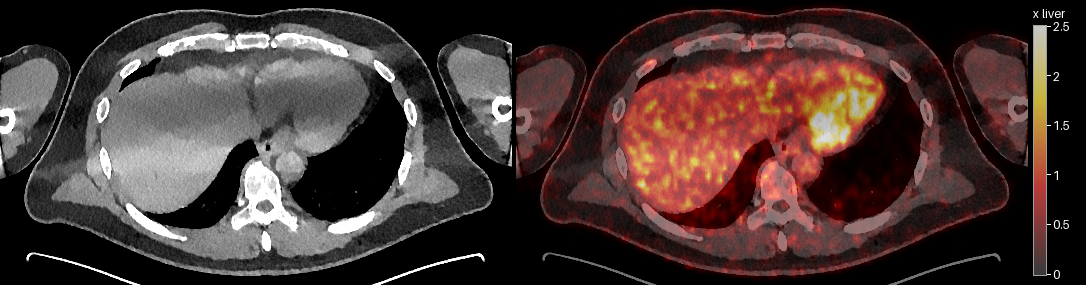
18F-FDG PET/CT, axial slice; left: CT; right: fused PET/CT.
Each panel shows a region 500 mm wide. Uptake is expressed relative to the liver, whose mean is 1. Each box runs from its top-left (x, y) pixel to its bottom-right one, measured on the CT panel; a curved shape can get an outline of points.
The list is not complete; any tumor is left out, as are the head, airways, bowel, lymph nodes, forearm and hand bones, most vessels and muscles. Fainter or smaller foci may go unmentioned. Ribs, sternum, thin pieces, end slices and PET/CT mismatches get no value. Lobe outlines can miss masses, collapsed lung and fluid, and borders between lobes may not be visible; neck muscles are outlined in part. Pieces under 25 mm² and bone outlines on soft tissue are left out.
Lower chest and upper abdomen.
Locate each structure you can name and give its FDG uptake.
Structures:
- Liver: (104, 66) to (251, 213); here 1.0 times the whole liver's mean
- Left lower lobe: (292, 123) to (404, 220); mean uptake 0.2 times the liver's
- Right lower lobe: outline (247, 142) (252, 142) (257, 154) (244, 163) (234, 201) (214, 224) (201, 228) (173, 227) (149, 216) (171, 214) (194, 203) (213, 184) (230, 152); mean uptake 0.4 times the liver's
- Right middle lobe: (123, 59) to (155, 85)
- Left upper lobe: (365, 85) to (406, 131); mean uptake 0.1 times the liver's
- Myocardium: (292, 75) to (365, 151); mean uptake 1.8 times the liver's
- Left ventricle: (311, 87) to (351, 129)
- Right ventricle: (255, 60) to (348, 114); mean uptake 0.9 times the liver's
- Aorta: (276, 152) to (303, 179); mean uptake 0.9 times the liver's
- Inferior vena cava: (238, 120) to (261, 139); mean uptake 0.9 times the liver's
- Left deep back muscles: (271, 223) to (323, 253); mean uptake 0.3 times the liver's
- Right deep back muscles: (206, 224) to (260, 254); mean uptake 0.3 times the liver's
- Left humerus: (491, 96) to (511, 121); mean uptake 0.2 times the liver's
- Right humerus: (0, 108) to (14, 133); mean uptake 0.2 times the liver's
- Sternum: (237, 33) to (268, 48)
- Vertebrae (parts of two levels): (232, 163) to (297, 230) and (262, 235) to (271, 250); mean uptake 0.6 times the liver's
- Right ribs: (158, 43) to (172, 54) and (121, 60) to (139, 77) and (97, 98) to (108, 122) and (100, 147) to (110, 177) and outline (126, 204) (131, 204) (140, 214) (163, 227) (169, 234) (179, 235) (185, 239) (164, 236) (146, 228) (127, 211)
- Left ribs: (314, 38) to (347, 56) and (374, 60) to (393, 80) and (405, 100) to (416, 125) and (398, 152) to (410, 183) and (328, 212) to (373, 233)